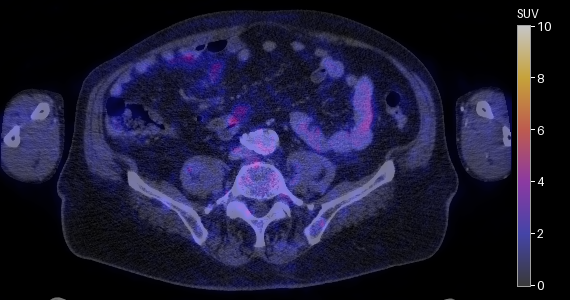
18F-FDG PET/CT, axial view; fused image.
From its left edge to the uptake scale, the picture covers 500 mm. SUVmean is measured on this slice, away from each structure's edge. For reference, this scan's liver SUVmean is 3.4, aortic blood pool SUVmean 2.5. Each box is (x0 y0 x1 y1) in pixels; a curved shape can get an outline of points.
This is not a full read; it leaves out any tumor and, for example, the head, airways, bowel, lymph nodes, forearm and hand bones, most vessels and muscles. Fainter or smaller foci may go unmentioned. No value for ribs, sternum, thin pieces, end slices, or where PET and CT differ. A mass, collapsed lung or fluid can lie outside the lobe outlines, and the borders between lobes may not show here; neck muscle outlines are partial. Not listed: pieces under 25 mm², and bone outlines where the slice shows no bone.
Lower abdomen, at the iliac crests.
[{"structure": "aorta", "location": "(258 131 276 149)"}, {"structure": "left common iliac artery", "location": "(263 145 270 149)"}, {"structure": "right common iliac artery", "location": "(240 133 259 149)"}, {"structure": "right common iliac vein", "location": "(228 148 243 159)"}, {"structure": "left deep back muscles", "location": "(268 227 302 263)", "uptake": "SUVmean 1.2"}, {"structure": "right deep back muscles", "location": "(211 219 253 263)", "uptake": "SUVmean 0.8"}, {"structure": "left gluteus medius", "location": "(326 185 394 235)", "uptake": "SUVmean 0.7"}, {"structure": "right gluteus medius", "location": "(126 190 187 238)", "uptake": "SUVmean 0.7"}, {"structure": "left psoas", "location": "(289 151 331 190)", "uptake": "SUVmean 1.5"}, {"structure": "left iliacus", "location": "(323 187 344 199)"}, {"structure": "right psoas", "location": "(181 157 223 195)", "uptake": "SUVmean 1.4"}, {"structure": "right iliacus", "location": "(154 182 187 201)"}, {"structure": "left ilium", "location": "outline 389,159 393,162 393,176 367,195 337,210 323,228 319,241 311,246 303,231 317,216 321,205 362,187", "uptake": "SUVmean 1.3"}, {"structure": "right ilium", "location": "outline 127,170 134,171 154,190 193,208 208,233 203,244 195,241 174,210 132,187 127,182", "uptake": "SUVmean 1.2"}, {"structure": "sacrum", "location": "(204 205 213 213) and (306 203 313 209)"}, {"structure": "vertebra", "location": "(232 162 300 204) and (217 194 227 202) and outline 275,203 279,203 285,216 269,222 263,230 263,246 255,246 257,234 254,228 239,216 232,218 231,214 243,205 252,216 260,219", "uptake": "SUVmean 2.3"}]